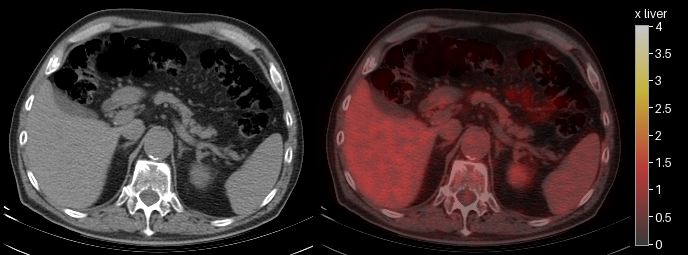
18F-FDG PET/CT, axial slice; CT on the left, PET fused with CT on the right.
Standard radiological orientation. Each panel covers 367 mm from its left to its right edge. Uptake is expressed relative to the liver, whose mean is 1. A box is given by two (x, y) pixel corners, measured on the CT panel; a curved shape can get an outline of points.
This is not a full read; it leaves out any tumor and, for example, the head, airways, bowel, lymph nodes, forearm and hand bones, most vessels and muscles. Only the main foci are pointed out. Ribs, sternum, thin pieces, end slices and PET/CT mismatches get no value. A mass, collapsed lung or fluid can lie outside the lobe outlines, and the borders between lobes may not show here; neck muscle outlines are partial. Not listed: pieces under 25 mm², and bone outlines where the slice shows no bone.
Abdomen.
On this slice:
- Left adrenal: (178, 142)-(187, 158)
- Right adrenal: (119, 141)-(135, 150)
- Gallbladder: (52, 86)-(91, 114)
- Left kidney: (191, 165)-(209, 187)
- Liver: (27, 81)-(123, 208); here 1.1 times the whole liver's mean
- Pancreas: outline (159, 92) (170, 93) (176, 97) (191, 111) (190, 117) (195, 124) (203, 129) (213, 128) (214, 135) (192, 135) (189, 127) (184, 126) (177, 108) (168, 101) (157, 103) (155, 96)
- Spleen: (224, 133)-(282, 213); about 0.7 x liver
- Stomach with its contents: (128, 88)-(144, 101) and (187, 43)-(200, 58)
- Aorta: (143, 129)-(172, 158); about 0.8 x liver
- IVC: (121, 120)-(144, 139); about 0.7 x liver
- Portal or splenic vein: outline (178, 124) (182, 125) (194, 140) (211, 143) (222, 149) (220, 151) (223, 155) (220, 156) (209, 148) (197, 148) (195, 145) (189, 144) (180, 137) and (114, 110)-(132, 123)
- Left paraspinal muscles: (153, 215)-(205, 233); about 0.3 x liver
- Right paraspinal muscles: (90, 209)-(143, 231); about 0.5 x liver
- Vertebra: (127, 161)-(169, 234); about 0.7 x liver
- Right ribs: (45, 58)-(57, 73) and (26, 96)-(32, 110) and (20, 131)-(26, 144) and (28, 173)-(38, 189) and (121, 189)-(127, 199) and (65, 210)-(85, 217)
- Left ribs: (272, 73)-(283, 91) and (286, 113)-(291, 125) and (285, 148)-(291, 162) and (262, 190)-(275, 205) and (170, 194)-(181, 211) and (212, 219)-(231, 225)